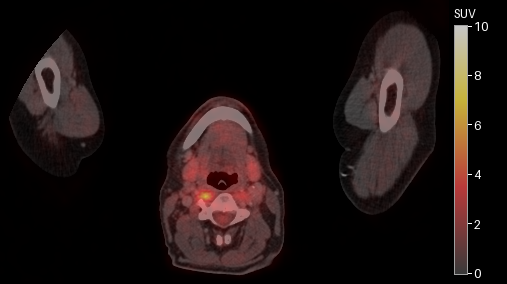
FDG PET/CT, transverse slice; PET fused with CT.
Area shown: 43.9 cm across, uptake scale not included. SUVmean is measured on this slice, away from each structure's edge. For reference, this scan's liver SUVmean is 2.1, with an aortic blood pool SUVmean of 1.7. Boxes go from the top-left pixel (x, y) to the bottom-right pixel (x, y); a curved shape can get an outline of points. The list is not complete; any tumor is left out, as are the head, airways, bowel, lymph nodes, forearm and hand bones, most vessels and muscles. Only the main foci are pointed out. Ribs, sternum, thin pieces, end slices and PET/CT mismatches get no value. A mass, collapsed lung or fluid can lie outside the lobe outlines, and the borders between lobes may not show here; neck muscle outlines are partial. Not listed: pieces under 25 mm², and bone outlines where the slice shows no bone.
Level of the middle cervical spine.
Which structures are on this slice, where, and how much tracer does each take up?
Anatomy and uptake:
- Left humerus: (379, 67) to (402, 133); SUVmean 0.7
- Right humerus: (36, 57) to (60, 108); SUVmean 0.5
- Cervical vertebrae (parts of two levels): (197, 194) to (248, 224) and (225, 234) to (230, 244) and (217, 235) to (221, 244); SUVmean 2.0
A focus of increased uptake lies at the level of the middle of the neck, right of the midline, next to the spine, at (195, 189) to (213, 203); peak SUV 6.6 in this picture. Focal uptake at the level of the middle of the neck, left of the midline, next to the spine, at (236, 192) to (246, 199): peak SUV 3.4 in this picture.